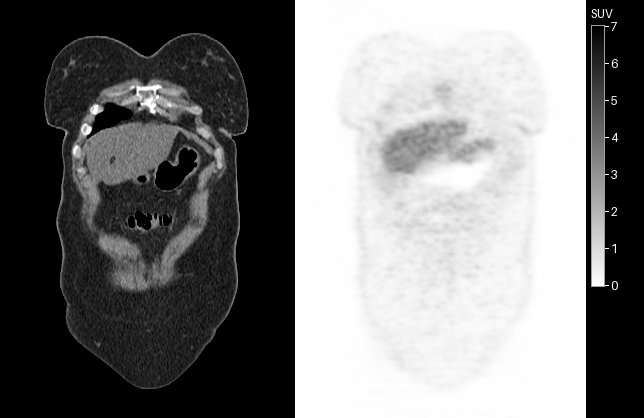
PET/CT with FDG, coronal slice; CT on the left, PET in inverted gray scale on the right.
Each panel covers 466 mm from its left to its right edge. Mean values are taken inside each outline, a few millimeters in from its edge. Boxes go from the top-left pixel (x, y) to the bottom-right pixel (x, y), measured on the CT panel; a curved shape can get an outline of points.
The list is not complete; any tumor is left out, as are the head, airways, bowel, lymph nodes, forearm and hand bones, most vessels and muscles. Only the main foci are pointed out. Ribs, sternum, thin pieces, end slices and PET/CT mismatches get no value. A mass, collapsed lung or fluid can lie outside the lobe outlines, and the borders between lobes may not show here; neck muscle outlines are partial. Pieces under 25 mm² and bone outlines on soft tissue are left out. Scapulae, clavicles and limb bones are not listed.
The plane lies in the front part of the trunk.
| Structure | Location | Uptake |
|---|---|---|
| liver | (84, 124) to (176, 183) | SUVmean 2.4 |
| right middle lobe | (93, 107) to (127, 132) | - |
| stomach | (153, 146) to (199, 190) and (133, 172) to (148, 183) | SUVmean 0.2 |
| sternum | (136, 84) to (157, 110) | - |
| right ribs | (90, 105) to (96, 113) and (81, 124) to (90, 134) and (73, 146) to (77, 153) | - |